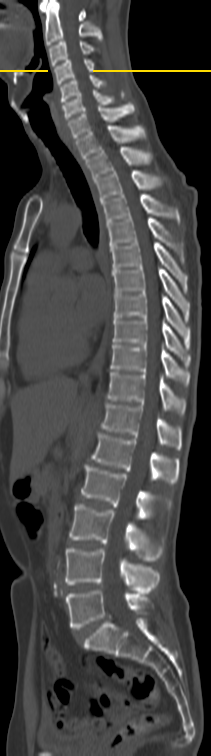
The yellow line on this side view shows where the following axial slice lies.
Level: C4.
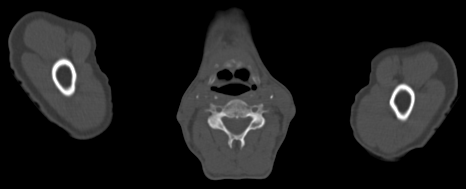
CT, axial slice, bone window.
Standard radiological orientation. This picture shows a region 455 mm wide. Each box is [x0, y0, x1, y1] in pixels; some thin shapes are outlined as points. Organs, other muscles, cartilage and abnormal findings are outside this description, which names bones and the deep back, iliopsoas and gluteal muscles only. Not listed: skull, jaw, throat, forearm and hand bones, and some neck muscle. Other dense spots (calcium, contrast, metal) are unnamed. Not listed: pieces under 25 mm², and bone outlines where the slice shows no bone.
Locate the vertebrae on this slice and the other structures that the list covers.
On this slice:
- C4: [206, 99, 266, 147]
- Left humerus: [389, 82, 414, 120]
- Right humerus: [51, 56, 76, 96]